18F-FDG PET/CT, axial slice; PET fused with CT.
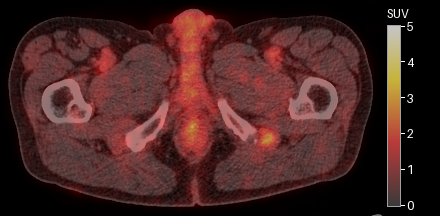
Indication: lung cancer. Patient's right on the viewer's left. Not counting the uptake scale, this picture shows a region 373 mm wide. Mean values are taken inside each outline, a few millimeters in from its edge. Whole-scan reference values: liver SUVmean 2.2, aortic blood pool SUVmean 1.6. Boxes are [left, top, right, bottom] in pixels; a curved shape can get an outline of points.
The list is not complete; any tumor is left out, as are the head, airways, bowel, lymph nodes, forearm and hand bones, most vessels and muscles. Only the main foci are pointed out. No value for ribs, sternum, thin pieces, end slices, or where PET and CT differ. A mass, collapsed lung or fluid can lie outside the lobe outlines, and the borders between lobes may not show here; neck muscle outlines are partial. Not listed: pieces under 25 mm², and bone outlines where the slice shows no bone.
Pelvis.
Structures:
Left gluteus maximus: [217, 129, 341, 188]; mean SUV 0.6
Right gluteus maximus: [39, 129, 171, 192]; mean SUV 0.5
Left ischiopubic ramus and ischium: [217, 99, 255, 139]; mean SUV 1.0
Right ischiopubic ramus and ischium: [126, 100, 167, 150]; mean SUV 0.8
Left femur: [289, 77, 337, 119]; mean SUV 0.6
Right femur: [41, 79, 91, 123]; mean SUV 0.6